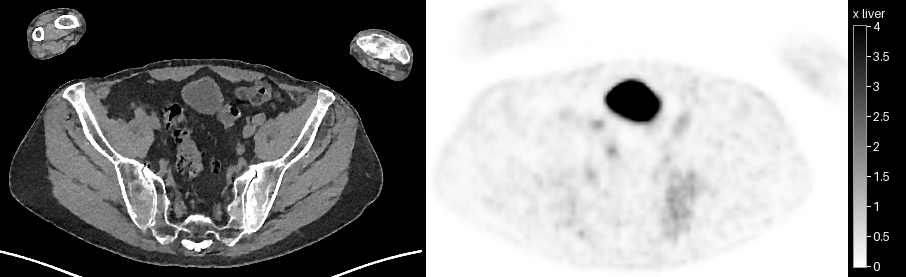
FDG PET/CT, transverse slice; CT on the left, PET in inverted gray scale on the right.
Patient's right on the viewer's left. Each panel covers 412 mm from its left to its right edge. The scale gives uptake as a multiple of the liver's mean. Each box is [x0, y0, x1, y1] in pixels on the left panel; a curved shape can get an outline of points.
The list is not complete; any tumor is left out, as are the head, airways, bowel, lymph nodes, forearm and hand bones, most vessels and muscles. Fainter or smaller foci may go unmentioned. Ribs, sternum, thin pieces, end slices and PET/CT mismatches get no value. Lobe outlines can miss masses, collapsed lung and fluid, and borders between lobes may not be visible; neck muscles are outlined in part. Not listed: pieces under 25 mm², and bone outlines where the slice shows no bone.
The slice passes through the pelvis.
[{"structure": "urinary bladder", "location": "[187, 81, 222, 110]", "uptake": "peak over 4 x liver, where the scale ends"}, {"structure": "left iliac artery", "location": "[252, 114, 265, 124]"}, {"structure": "right iliac artery", "location": "[134, 108, 145, 116]"}, {"structure": "left iliac vein", "location": "[243, 125, 254, 138]"}, {"structure": "right iliac vein", "location": "[146, 116, 159, 128]"}, {"structure": "left gluteus maximus", "location": "outline 337,180 341,182 341,192 324,212 292,228 271,244 243,250 245,243 259,236 289,209", "uptake": "mean uptake 0.2 times the liver's"}, {"structure": "right gluteus maximus", "location": "outline 51,171 61,172 104,200 120,216 145,231 156,245 145,248 132,244 75,213 55,195 49,182", "uptake": "mean uptake 0.3 times the liver's"}, {"structure": "left gluteus medius", "location": "outline 345,119 353,120 353,138 342,167 310,192 280,207 280,196 294,177 331,150 340,123", "uptake": "mean uptake 0.2 times the liver's"}, {"structure": "right gluteus medius", "location": "outline 49,116 59,119 71,145 117,186 119,195 116,198 74,178 51,161 46,145 46,120", "uptake": "mean uptake 0.2 times the liver's"}, {"structure": "left gluteus minimus", "location": "outline 332,106 338,109 339,119 327,147 318,158 289,175 291,165 301,159 316,141 323,116", "uptake": "mean uptake 0.2 times the liver's"}, {"structure": "right gluteus minimus", "location": "outline 63,103 73,112 88,141 110,163 110,173 95,164 69,135 60,108", "uptake": "mean uptake 0.2 times the liver's"}, {"structure": "left iliopsoas", "location": "[254, 97, 313, 159]", "uptake": "mean uptake 0.2 times the liver's"}, {"structure": "right iliopsoas", "location": "[92, 105, 151, 156]", "uptake": "mean uptake 0.3 times the liver's"}, {"structure": "left ilium", "location": "outline 319,90 331,91 334,100 326,108 311,146 283,173 262,226 247,233 247,191 255,178 255,165 280,158 292,146 318,103", "uptake": "mean uptake 0.7 times the liver's"}, {"structure": "right ilium", "location": "outline 77,82 82,82 83,97 106,140 126,158 142,165 143,178 152,191 151,218 143,226 137,226 127,210 114,165 87,140 77,110 63,95 69,85", "uptake": "mean uptake 0.4 times the liver's"}, {"structure": "sacrum", "location": "outline 144,170 151,171 162,182 166,199 165,218 169,224 180,225 189,217 202,217 220,228 225,227 232,216 229,210 235,200 236,181 251,170 252,178 245,193 246,232 232,246 223,243 217,233 212,233 212,243 199,252 181,244 184,233 180,229 174,233 172,241 160,243 150,227 153,190", "uptake": "mean uptake 0.4 times the liver's"}]
On PET there is increased uptake at [179, 79, 235, 122], in or next to the urinary bladder (peak over 4 x liver, where the scale ends). The bladder's area of uptake on PET is larger than its outline on the CT.